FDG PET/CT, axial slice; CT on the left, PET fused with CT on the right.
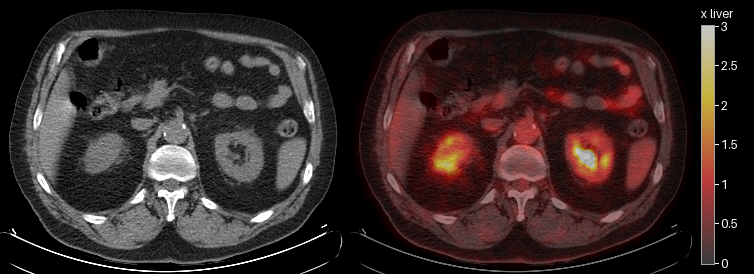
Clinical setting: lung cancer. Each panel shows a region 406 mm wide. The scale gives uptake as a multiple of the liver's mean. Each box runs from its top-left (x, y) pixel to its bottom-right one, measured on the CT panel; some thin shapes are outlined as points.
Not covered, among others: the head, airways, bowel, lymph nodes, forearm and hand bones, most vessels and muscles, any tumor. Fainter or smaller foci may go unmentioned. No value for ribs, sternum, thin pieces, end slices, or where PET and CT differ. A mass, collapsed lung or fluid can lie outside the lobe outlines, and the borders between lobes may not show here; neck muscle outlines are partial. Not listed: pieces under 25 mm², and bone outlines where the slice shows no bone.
Abdomen.
[{"structure": "left adrenal gland", "location": "(200, 111) to (207, 115)"}, {"structure": "left kidney", "location": "(214, 131) to (263, 180)", "uptake": "mean uptake 1.4 times the liver's"}, {"structure": "right kidney", "location": "(85, 134) to (122, 171)", "uptake": "mean uptake 1.6 times the liver's"}, {"structure": "liver", "location": "(39, 70) to (74, 180)", "uptake": "mean uptake on this slice 0.5 times the whole liver's mean"}, {"structure": "pancreas", "location": "(143, 81) to (165, 109)", "uptake": "mean uptake 0.6 times the liver's"}, {"structure": "spleen", "location": "(276, 138) to (305, 189)", "uptake": "mean uptake 0.7 times the liver's"}, {"structure": "aorta", "location": "(163, 120) to (188, 142)", "uptake": "mean uptake 0.9 times the liver's"}, {"structure": "inferior vena cava", "location": "(131, 119) to (152, 129)"}, {"structure": "left deep back muscles", "location": "(176, 201) to (239, 244)", "uptake": "mean uptake 0.3 times the liver's"}, {"structure": "right deep back muscles", "location": "(101, 202) to (164, 245)", "uptake": "mean uptake 0.3 times the liver's"}, {"structure": "vertebrae (parts of two levels)", "location": "(151, 145) to (193, 162) and (152, 174) to (185, 180) and (158, 190) to (183, 220)"}, {"structure": "right ribs", "location": "(34, 108) to (41, 128) and (37, 173) to (49, 192) and (131, 189) to (146, 203) and (83, 215) to (104, 223)"}, {"structure": "left ribs", "location": "(305, 105) to (314, 121) and (304, 164) to (311, 182) and (201, 198) to (217, 208) and (251, 211) to (272, 222)"}]
Increased uptake in or close to the left kidney lies at (224, 146) to (245, 168) and (253, 157) to (256, 164); highest among them: peak above 3 times the liver's mean, the top of the scale. On PET there is increased uptake at (87, 157) to (103, 169), in or next to the right kidney (peak uptake 2.6 times the liver's mean).